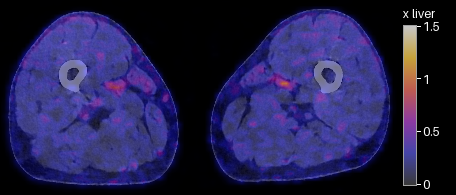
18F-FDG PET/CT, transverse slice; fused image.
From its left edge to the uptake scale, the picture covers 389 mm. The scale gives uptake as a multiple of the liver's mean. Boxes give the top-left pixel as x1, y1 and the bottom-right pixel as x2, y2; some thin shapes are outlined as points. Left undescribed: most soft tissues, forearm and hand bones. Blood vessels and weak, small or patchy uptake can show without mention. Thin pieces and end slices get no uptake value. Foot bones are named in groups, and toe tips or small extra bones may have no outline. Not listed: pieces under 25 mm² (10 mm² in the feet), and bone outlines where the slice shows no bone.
Thighs.
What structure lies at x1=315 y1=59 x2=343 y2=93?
Left femur, mean uptake 0.1 times the liver's.
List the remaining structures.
Right femur: x1=58 y1=57 x2=86 y2=91; mean uptake 0.1 times the liver's